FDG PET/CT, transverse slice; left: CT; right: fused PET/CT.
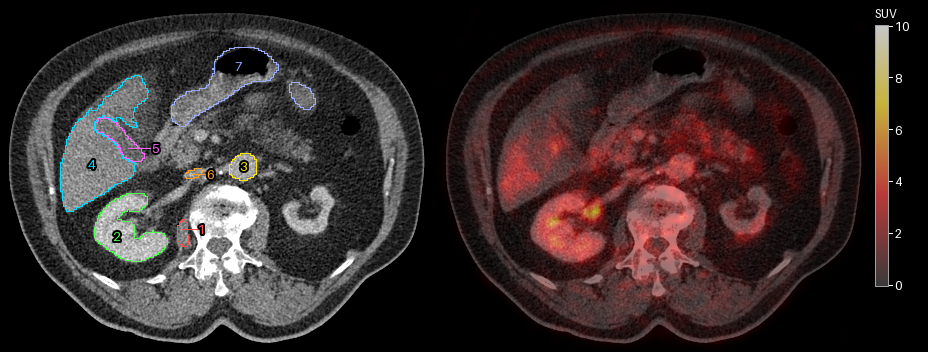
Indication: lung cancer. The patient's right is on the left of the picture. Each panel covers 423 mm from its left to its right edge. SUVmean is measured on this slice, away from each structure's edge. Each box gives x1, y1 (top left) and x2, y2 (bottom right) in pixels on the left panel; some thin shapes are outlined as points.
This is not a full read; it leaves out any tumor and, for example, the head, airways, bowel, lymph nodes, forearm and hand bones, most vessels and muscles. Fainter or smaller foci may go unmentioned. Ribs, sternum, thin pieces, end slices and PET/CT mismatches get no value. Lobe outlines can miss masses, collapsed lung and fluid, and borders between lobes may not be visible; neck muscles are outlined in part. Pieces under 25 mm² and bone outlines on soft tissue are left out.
The slice passes through the abdomen.
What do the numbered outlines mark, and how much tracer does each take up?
1: right psoas
2: right kidney, SUVmean 3.3
3: aorta, SUVmean 2.9
4: liver, SUVmean 1.9
5: gallbladder, SUVmean 1.7
6: inferior vena cava
7: stomach, SUVmean 0.3
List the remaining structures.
Left adrenal gland: x1=275 y1=162 x2=290 y2=171
Left kidney: x1=283 y1=185 x2=333 y2=234; SUVmean 1.4
Pancreas: x1=172 y1=116 x2=211 y2=167 and x1=265 y1=128 x2=310 y2=160; SUVmean 1.9
Portal and splenic vein: x1=197 y1=130 x2=207 y2=140
Left deep back muscles: x1=231 y1=267 x2=308 y2=321; SUVmean 0.8
Right deep back muscles: x1=131 y1=275 x2=211 y2=321; SUVmean 0.8
Left psoas: x1=251 y1=204 x2=267 y2=247; SUVmean 1.1
Vertebrae (parts of three levels): x1=206 y1=187 x2=250 y2=204 and x1=179 y1=212 x2=261 y2=277 and x1=225 y1=259 x2=231 y2=269 and x1=205 y1=262 x2=214 y2=274 and x1=215 y1=278 x2=227 y2=295; SUVmean 2.6
Right ribs: x1=92 y1=272 x2=117 y2=288 and x1=146 y1=275 x2=164 y2=281
Left rib: x1=332 y1=258 x2=353 y2=275
Increased uptake in or close to the right kidney lies at x1=108 y1=216 x2=123 y2=227, x1=112 y1=235 x2=126 y2=246 and x1=145 y1=201 x2=163 y2=219; highest among them: peak SUV 7.1 in this picture.